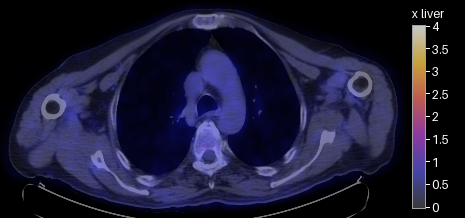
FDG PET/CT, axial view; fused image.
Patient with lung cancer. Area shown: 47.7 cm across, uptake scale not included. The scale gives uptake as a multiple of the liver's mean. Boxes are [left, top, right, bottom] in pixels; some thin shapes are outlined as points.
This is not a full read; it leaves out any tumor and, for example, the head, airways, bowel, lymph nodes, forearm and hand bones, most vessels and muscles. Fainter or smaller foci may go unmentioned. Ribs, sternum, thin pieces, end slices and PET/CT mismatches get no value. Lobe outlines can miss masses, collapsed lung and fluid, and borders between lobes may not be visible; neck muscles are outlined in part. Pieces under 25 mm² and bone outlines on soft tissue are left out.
The slice passes through the chest.
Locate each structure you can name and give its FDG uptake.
[{"structure": "left lower lobe", "location": "[228, 135, 277, 165]", "uptake": "mean uptake 0.2 times the liver's"}, {"structure": "left upper lobe", "location": "[213, 29, 299, 157]", "uptake": "mean uptake 0.2 times the liver's"}, {"structure": "right upper lobe", "location": "[117, 30, 208, 173]", "uptake": "mean uptake 0.2 times the liver's"}, {"structure": "aorta", "location": "[200, 52, 244, 134]", "uptake": "mean uptake 0.7 times the liver's"}, {"structure": "left deep back muscles", "location": "[216, 169, 240, 185]", "uptake": "mean uptake 0.3 times the liver's"}, {"structure": "right deep back muscles", "location": "[178, 171, 206, 188]", "uptake": "mean uptake 0.3 times the liver's"}, {"structure": "left humerus", "location": "[348, 71, 371, 96]", "uptake": "mean uptake 0.2 times the liver's"}, {"structure": "right humerus", "location": "[42, 94, 65, 118]", "uptake": "mean uptake 0.2 times the liver's"}, {"structure": "left scapula", "location": "outline 325,129 334,130 334,136 331,141 322,146 316,157 295,175 276,185 271,185 272,182 302,167 316,154 322,132"}, {"structure": "right scapula", "location": "outline 97,150 100,151 106,166 120,180 135,189 147,190 148,193 139,193 125,188 111,172 98,167 91,158 91,155"}, {"structure": "sternum", "location": "[192, 14, 222, 29]"}, {"structure": "vertebrae (parts of two levels)", "location": "[198, 122, 218, 134] and [193, 130, 226, 175] and [209, 180, 213, 187]", "uptake": "mean uptake 0.9 times the liver's"}, {"structure": "right ribs", "location": "[111, 95, 117, 126] and [117, 151, 129, 169] and [138, 176, 156, 185]"}, {"structure": "left ribs", "location": "[257, 35, 271, 47] and [300, 107, 305, 129] and [224, 144, 228, 150] and [284, 148, 294, 163] and [256, 166, 275, 175]"}]